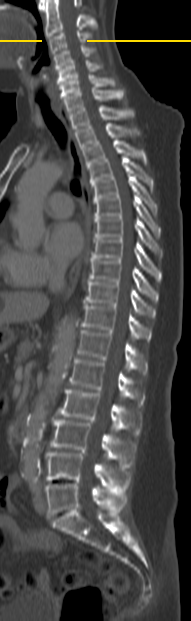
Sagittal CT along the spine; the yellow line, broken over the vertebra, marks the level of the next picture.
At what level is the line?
The line runs through the body of C3.
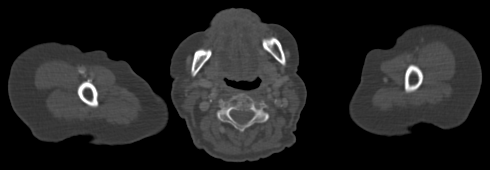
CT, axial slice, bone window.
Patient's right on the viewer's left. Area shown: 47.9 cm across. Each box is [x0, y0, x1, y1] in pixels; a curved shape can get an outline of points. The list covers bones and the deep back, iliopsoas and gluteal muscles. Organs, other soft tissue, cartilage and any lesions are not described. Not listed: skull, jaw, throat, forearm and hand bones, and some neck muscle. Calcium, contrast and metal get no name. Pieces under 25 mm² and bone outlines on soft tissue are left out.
Labeled structures:
- C3 vertebra: [217, 94, 268, 131]
- Left humerus: [404, 64, 423, 93]
- Right humerus: [77, 80, 97, 107]